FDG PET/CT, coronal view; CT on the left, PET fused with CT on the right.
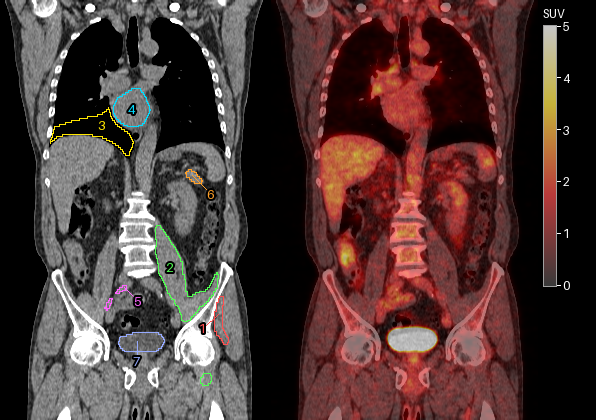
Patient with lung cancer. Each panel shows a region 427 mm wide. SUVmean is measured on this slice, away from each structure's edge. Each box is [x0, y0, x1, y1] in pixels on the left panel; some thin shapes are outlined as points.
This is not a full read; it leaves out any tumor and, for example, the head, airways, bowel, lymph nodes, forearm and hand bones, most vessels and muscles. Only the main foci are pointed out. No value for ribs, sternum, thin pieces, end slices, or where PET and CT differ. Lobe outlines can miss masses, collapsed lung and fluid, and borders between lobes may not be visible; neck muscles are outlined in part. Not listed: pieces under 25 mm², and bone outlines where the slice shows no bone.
The plane lies in the middle of the trunk.
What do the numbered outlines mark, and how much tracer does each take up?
1: left gluteus minimus, mean SUV 0.8
2: left iliopsoas muscle, mean SUV 0.8
3: lower lobe of the right lung, mean SUV 0.3, well below the liver
4: left atrium, mean SUV 1.8, below the liver
5: right iliac artery
6: pancreas, mean SUV 1.2, below the liver
7: bladder, peak above the display maximum of SUV 5
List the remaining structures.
Left adrenal: [159, 165, 170, 173]
Right adrenal: [108, 154, 117, 166]
Left kidney: [167, 180, 197, 233]
Liver: [49, 135, 113, 231]; mean SUV 2.3
Lower lobe of the left lung: [156, 92, 223, 149]; mean SUV 0.3, well below the liver
Middle lobe of the right lung: [54, 88, 107, 125]; mean SUV 0.4, well below the liver
Upper lobe of the left lung: [151, 19, 212, 100]; mean SUV 0.4, well below the liver
Upper lobe of the right lung: [57, 21, 121, 91]; mean SUV 0.4, well below the liver
Spleen: [176, 142, 224, 181]; mean SUV 1.4, below the liver
Stomach with its contents: [159, 148, 180, 160]; mean SUV 1.3, below the liver
Left lobe of the thyroid: [139, 7, 141, 14]
Aorta: [134, 124, 156, 186] and [139, 39, 158, 55]; mean SUV 1.7, below the liver
Left iliac artery: [166, 292, 178, 316]
Left iliac vein: [141, 276, 161, 291] and [170, 313, 179, 327]; mean SUV 1.7, below the liver
Right iliac vein: [106, 307, 113, 321]; mean SUV 1.5, below the liver
Right common iliac vein: [118, 272, 127, 286]
Portal or splenic vein: [194, 167, 199, 168]
Pulmonary artery: [101, 75, 128, 95] and [142, 66, 163, 78]; mean SUV 2.0, similar to the liver
Left gluteus medius: [224, 277, 240, 340]; mean SUV 0.8
Right gluteus medius: [37, 294, 55, 344]; mean SUV 0.7
Right gluteus minimus: [56, 292, 67, 342]; mean SUV 0.8
Right iliopsoas muscle: outline 111,234 113,234 116,242 111,286 107,301 103,307 102,316 99,321 95,321 73,301 67,287 73,294 80,294 81,292 92,293 96,262 106,240 and [69, 369, 80, 383]; mean SUV 0.8
Left iliac bone and acetabulum: outline 222,261 231,268 232,273 229,274 215,302 215,308 209,324 211,336 207,338 196,336 188,340 179,349 178,359 175,359 175,339 186,322 193,319 214,295 218,288; mean SUV 1.1
Left pubis: [148, 367, 158, 387]; mean SUV 1.2
Right iliac bone and acetabulum: outline 56,268 61,272 64,288 72,298 72,301 92,321 97,322 103,328 108,341 107,359 104,359 104,349 102,348 101,350 95,342 84,338 79,340 73,335 75,326 52,278 52,272; mean SUV 1.2
Right pubis: [123, 367, 135, 389]; mean SUV 1.1
Left clavicle: [170, 4, 178, 10]
Right clavicle: [86, 4, 94, 12]
Left femur: [180, 336, 213, 366] and [209, 399, 223, 419]; mean SUV 0.7
Right femur: [70, 336, 102, 365] and [57, 405, 69, 419]; mean SUV 0.6
Left humerus: [218, 0, 225, 5]
Right humerus: [31, 0, 55, 16]; mean SUV 0.5
Vertebrae (parts of five levels): [132, 191, 142, 194] and [123, 199, 149, 216] and [120, 223, 151, 241] and [122, 246, 152, 265] and [128, 268, 154, 276]; mean SUV 2.2
Right ribs: [90, 17, 99, 23] and [71, 34, 78, 38] and [60, 51, 66, 57] and [55, 66, 60, 72] and [51, 79, 56, 87] and [50, 94, 55, 100] and [49, 107, 54, 117] and [47, 126, 51, 136] and [43, 150, 47, 158] and [45, 178, 48, 185]
Left ribs: [170, 19, 180, 23] and [191, 34, 198, 40] and [202, 49, 207, 55] and [208, 60, 213, 68] and [212, 73, 217, 81] and [216, 88, 220, 96] and [218, 103, 223, 113] and [221, 122, 225, 132] and [225, 146, 229, 156] and [228, 174, 231, 183]
Further areas of uptake in the abdomen or pelvis: [72, 255, 75, 261]; SUV up to 4.3 here.